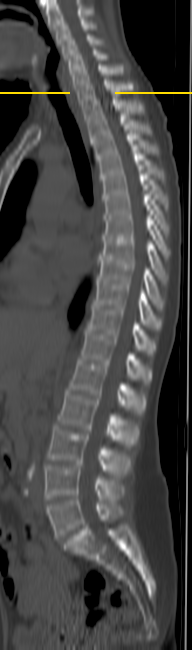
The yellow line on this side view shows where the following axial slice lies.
The line runs through the body of C7.
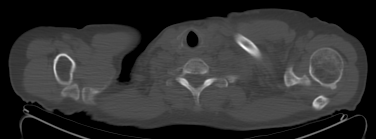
Transverse CT slice, bone window.
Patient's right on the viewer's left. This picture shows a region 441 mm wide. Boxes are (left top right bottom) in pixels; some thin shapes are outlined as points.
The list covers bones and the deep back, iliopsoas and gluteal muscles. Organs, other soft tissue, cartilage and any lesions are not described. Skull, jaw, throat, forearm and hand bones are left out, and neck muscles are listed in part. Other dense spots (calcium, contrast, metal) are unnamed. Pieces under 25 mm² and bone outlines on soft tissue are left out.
Anatomy:
C7 vertebra: outline 194,58 214,68 213,71 209,67 204,73 187,72 180,77 194,88 205,81 212,81 200,91 197,103 191,91 176,79 183,70 180,68 174,74 170,72
Part of T1: (206 78 227 87) and (166 79 172 85)
Left 1st rib: (225 74 236 81)
Left clavicle: (236 35 261 59)
Right clavicle: (82 88 99 100)
Left humerus: (308 48 342 88)
Right humerus: (53 52 74 87)
Left scapula: (284 66 312 88) and (312 94 329 108)
Right scapula: (62 84 78 98)
Left deep back muscles: (201 87 224 109)
Right deep back muscles: (166 86 190 106)